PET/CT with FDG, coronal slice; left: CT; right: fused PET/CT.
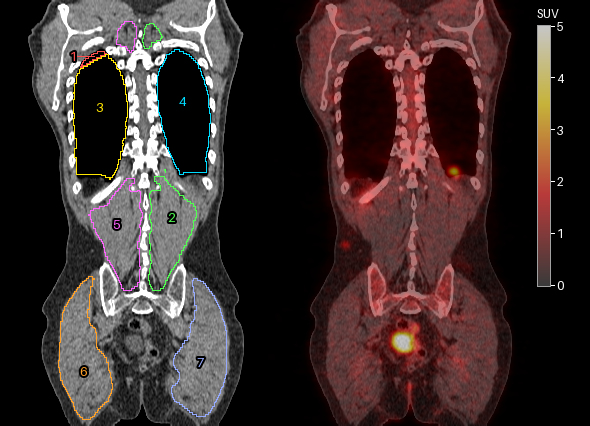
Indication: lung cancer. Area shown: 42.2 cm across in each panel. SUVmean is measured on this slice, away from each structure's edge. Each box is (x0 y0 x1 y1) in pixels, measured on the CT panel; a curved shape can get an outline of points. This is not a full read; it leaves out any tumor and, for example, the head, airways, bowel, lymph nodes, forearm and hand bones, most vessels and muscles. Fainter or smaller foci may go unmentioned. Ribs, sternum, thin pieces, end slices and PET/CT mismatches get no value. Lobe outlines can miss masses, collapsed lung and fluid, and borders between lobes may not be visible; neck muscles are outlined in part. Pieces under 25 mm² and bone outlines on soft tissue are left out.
The plane lies in the back part of the trunk.
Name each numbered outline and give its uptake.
1: upper lobe of the right lung
2: left paraspinal muscles, mean SUV 0.6
3: lower lobe of the right lung, mean SUV 0.3
4: lower lobe of the left lung, mean SUV 0.3
5: right paraspinal muscles, mean SUV 0.6
6: right gluteus maximus, mean SUV 0.6
7: left gluteus maximus, mean SUV 0.6
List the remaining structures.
Left iliac bone: (168 265 184 316); mean SUV 1.2
Right iliac bone: (99 263 117 314); mean SUV 1.3
Sacrum: outline 140,281 145,283 146,290 152,295 161,295 172,302 171,311 173,316 170,316 144,294 134,297 127,305 123,305 118,311 111,314 112,300 119,295 120,297 121,293 129,295 139,291 138,285 and (132 302 151 312); mean SUV 1.0
Left scapula: outline 210,0 214,0 214,14 203,34 203,42 209,61 197,31 178,31 170,23 184,28 201,26 207,18; mean SUV 0.8
Right scapula: outline 60,4 67,6 67,25 73,30 83,32 84,30 95,30 100,26 101,31 91,31 89,35 81,35 80,33 76,35 74,33 67,39 62,53 62,68 59,73 56,90 58,106 54,110 52,105 57,83 57,71 60,65 63,45 68,37 66,26 59,12 58,6; mean SUV 1.0
Vertebrae (parts of 15 levels): (138 30 141 37) and (135 41 141 50) and (152 41 160 52) and (117 47 125 55) and (127 51 150 63) and (143 60 151 68) and (126 62 134 70) and (146 77 151 91) and (132 79 134 93) and (132 96 139 108) and (146 96 153 108) and (147 111 153 123) and (134 113 139 123) and (150 126 155 138) and (133 128 137 138) and (130 139 158 166) and (131 161 136 175) and (152 165 158 175) and (138 173 149 187) and (156 184 158 189) and (131 186 133 190) and (143 193 147 209) and (142 214 149 230) and (140 233 146 249) and (142 253 147 264) and (141 268 146 279); mean SUV 1.0
Right ribs: (82 38 103 50) and (107 47 116 53) and (117 60 124 68) and (69 62 78 72) and (125 75 130 85) and (66 77 73 87) and (66 92 72 104) and (127 92 131 102) and (129 107 132 117) and (67 111 72 123) and (127 126 131 134) and (68 133 73 144) and (123 145 129 155) and (69 154 73 166) and outline 118,176 120,176 120,179 117,185 113,187 108,194 105,194 98,202 91,202 91,199 97,193 106,190 111,182 and (73 182 79 192)
Left ribs: (162 39 198 52) and (154 54 164 65) and (199 58 207 68) and (151 73 156 85) and (206 77 211 87) and (153 88 156 100) and (210 99 214 112) and (154 105 157 115) and (155 122 161 132) and (211 124 215 136) and (159 145 168 155) and (208 150 214 162) and (203 178 211 189) and (175 182 183 189)
There is increased uptake at (126 334 142 350) (peak above the display maximum of SUV 5).